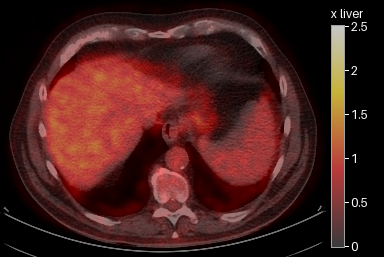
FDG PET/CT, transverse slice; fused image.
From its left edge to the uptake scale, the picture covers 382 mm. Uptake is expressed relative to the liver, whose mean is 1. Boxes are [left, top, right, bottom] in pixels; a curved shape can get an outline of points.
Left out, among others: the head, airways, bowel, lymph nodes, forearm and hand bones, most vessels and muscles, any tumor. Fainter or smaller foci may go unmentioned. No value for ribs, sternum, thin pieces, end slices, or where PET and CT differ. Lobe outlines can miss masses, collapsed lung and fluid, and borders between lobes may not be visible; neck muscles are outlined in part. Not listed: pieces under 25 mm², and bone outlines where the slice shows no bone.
Lower chest and upper abdomen.
[{"structure": "liver", "location": "[44, 60, 183, 186]", "uptake": "mean uptake on this slice 1.0 times the whole liver's mean"}, {"structure": "left lower lobe", "location": "outline 188,143 222,182 233,187 248,187 266,179 264,188 260,194 238,208 208,208 195,192 195,172 185,148 and [271, 81, 279, 92]", "uptake": "mean uptake 0.3 times the liver's"}, {"structure": "right lower lobe", "location": "outline 157,125 160,127 165,150 147,165 148,192 141,208 128,214 107,215 93,212 75,199 69,187 80,192 104,192 114,188 120,182 130,157 143,137", "uptake": "mean uptake 0.2 times the liver's"}, {"structure": "right middle lobe", "location": "[53, 56, 74, 82]"}, {"structure": "left upper lobe", "location": "[262, 61, 274, 81]"}, {"structure": "spleen", "location": "[198, 100, 274, 182]", "uptake": "mean uptake 0.6 times the liver's"}, {"structure": "stomach", "location": "[185, 110, 203, 124]"}, {"structure": "myocardium", "location": "[205, 56, 224, 81]"}, {"structure": "right ventricle", "location": "[175, 45, 209, 70]"}, {"structure": "aorta", "location": "[165, 146, 188, 169]", "uptake": "mean uptake 0.8 times the liver's"}, {"structure": "inferior vena cava", "location": "[139, 113, 155, 127]"}, {"structure": "left deep back muscles", "location": "[178, 219, 219, 235]", "uptake": "mean uptake 0.3 times the liver's"}, {"structure": "right deep back muscles", "location": "[126, 219, 169, 235]", "uptake": "mean uptake 0.3 times the liver's"}, {"structure": "sternum", "location": "[149, 32, 168, 37]"}, {"structure": "vertebra", "location": "[152, 169, 187, 202] and [154, 207, 197, 224]", "uptake": "mean uptake 0.7 times the liver's"}, {"structure": "right ribs", "location": "[61, 52, 73, 63] and [40, 86, 45, 100] and [39, 123, 45, 136] and [46, 161, 57, 178] and [85, 214, 119, 224]"}, {"structure": "left ribs", "location": "[253, 38, 265, 55] and [280, 77, 286, 96] and [284, 117, 289, 134] and [272, 158, 282, 179] and [220, 210, 249, 221]"}]